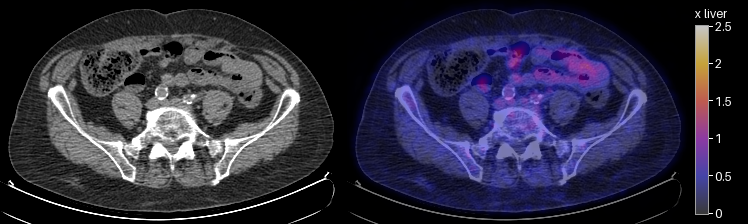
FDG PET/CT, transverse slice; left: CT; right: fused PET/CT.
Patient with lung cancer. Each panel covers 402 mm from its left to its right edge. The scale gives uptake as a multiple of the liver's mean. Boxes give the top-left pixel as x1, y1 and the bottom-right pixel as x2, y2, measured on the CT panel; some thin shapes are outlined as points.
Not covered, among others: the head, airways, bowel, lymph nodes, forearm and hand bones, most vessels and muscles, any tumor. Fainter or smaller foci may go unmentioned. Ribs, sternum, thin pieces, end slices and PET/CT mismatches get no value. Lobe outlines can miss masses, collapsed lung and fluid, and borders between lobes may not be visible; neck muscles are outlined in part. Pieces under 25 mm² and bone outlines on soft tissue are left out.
The slice passes through the pelvis.
Left iliac artery at x1=182 y1=94 x2=201 y2=104. Right iliac artery: x1=155 y1=85 x2=167 y2=99. Left iliac vein at x1=163 y1=98 x2=188 y2=109. Right iliac vein: x1=146 y1=98 x2=158 y2=108. The left deep back muscles are at x1=177 y1=160 x2=211 y2=185, mean uptake 0.4 times the liver's. The right deep back muscles are at x1=138 y1=160 x2=168 y2=186, mean uptake 0.4 times the liver's. The left gluteus medius is at outline 291,113 296,116 295,131 282,150 246,170 233,170 232,166 240,154 270,133, mean uptake 0.3 times the liver's. Right gluteus medius, outline 49,110 53,110 71,131 106,156 115,166 115,174 109,175 74,161 60,151 49,135, mean uptake 0.3 times the liver's. Left psoas x1=201 y1=91 x2=230 y2=121: mean uptake 0.3 times the liver's. Left iliacus at outline 277,100 272,118 263,127 238,137 230,135 241,125 265,117. The right psoas is at x1=113 y1=92 x2=140 y2=124, mean uptake 0.4 times the liver's. The right iliacus is at x1=82 y1=123 x2=114 y2=139. Left ilium, outline 287,90 293,90 299,100 277,124 243,147 231,162 227,175 214,183 217,175 215,167 225,152 226,140 242,139 262,131 273,119 282,95, mean uptake 0.4 times the liver's. Right ilium outline 58,85 62,87 76,121 88,134 98,140 121,144 123,156 135,169 132,181 125,179 113,160 63,116 48,95 49,90: mean uptake 0.5 times the liver's. Sacrum at x1=122 y1=142 x2=141 y2=155 and x1=207 y1=142 x2=220 y2=154. Vertebra x1=133 y1=108 x2=208 y2=146 and outline 183,145 186,145 185,149 188,154 176,160 172,166 168,157 154,157 158,148 162,148 173,155: mean uptake 0.6 times the liver's.